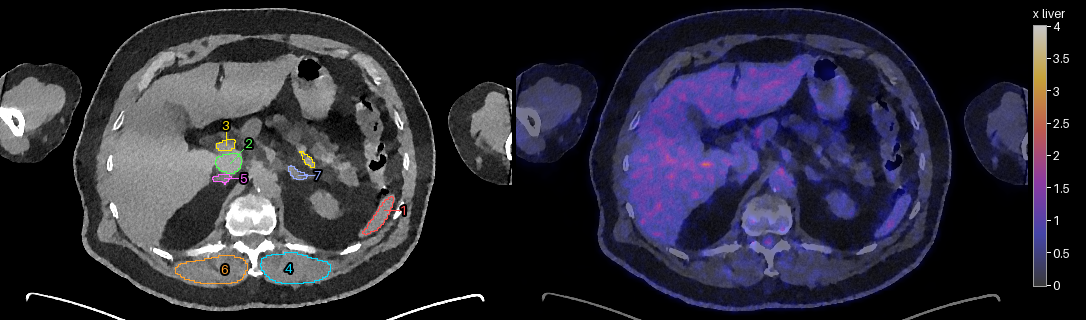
[18F]FDG PET/CT, transverse slice; left: CT; right: fused PET/CT.
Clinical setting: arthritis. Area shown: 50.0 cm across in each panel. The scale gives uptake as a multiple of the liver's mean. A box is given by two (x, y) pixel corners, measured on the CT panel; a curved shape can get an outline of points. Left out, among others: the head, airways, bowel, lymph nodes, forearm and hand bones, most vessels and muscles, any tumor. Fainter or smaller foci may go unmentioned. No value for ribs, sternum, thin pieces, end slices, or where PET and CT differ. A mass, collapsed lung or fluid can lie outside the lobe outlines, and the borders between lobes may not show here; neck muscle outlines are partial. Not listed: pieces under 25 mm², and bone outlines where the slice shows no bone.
Abdominal level.
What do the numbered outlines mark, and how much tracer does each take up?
1: spleen, mean uptake 0.9 times the liver's
2: inferior vena cava, mean uptake 0.7 times the liver's
3: portal and splenic vein
4: left deep back muscles, mean uptake 0.3 times the liver's
5: right adrenal gland
6: right deep back muscles, mean uptake 0.4 times the liver's
7: left adrenal gland
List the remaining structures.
Gallbladder: (183, 112)-(189, 130)
Left kidney: (308, 189)-(341, 219)
Liver: (112, 53)-(297, 244) and (245, 122)-(257, 132); here 1.0 times the whole liver's mean
Pancreas: outline (276, 113) (288, 119) (304, 120) (324, 131) (335, 145) (334, 152) (354, 166) (357, 184) (345, 184) (329, 165) (322, 164) (312, 155) (311, 145) (288, 141) (265, 122) (267, 117); mean uptake 0.5 times the liver's
Stomach: (292, 54)-(335, 116); mean uptake 0.5 times the liver's
Aorta: (252, 166)-(275, 191); mean uptake 1.0 times the liver's
Left humerus: (507, 133)-(511, 161)
Right humerus: (0, 106)-(25, 136); mean uptake 0.2 times the liver's
Vertebra: (226, 212)-(275, 234) and outline (265, 242) (271, 243) (272, 248) (268, 251) (261, 251) (257, 255) (257, 270) (260, 274) (253, 276) (249, 273) (252, 267) (249, 254) (239, 251) (236, 245) (241, 243) (249, 249) (255, 249)
Right ribs: (114, 112)-(123, 129) and (107, 157)-(111, 169) and (111, 203)-(117, 219) and (189, 246)-(215, 255) and (154, 249)-(171, 259)
Left ribs: (395, 112)-(402, 129) and (405, 155)-(408, 169) and (394, 203)-(402, 219) and (287, 243)-(314, 252) and (340, 244)-(359, 254)